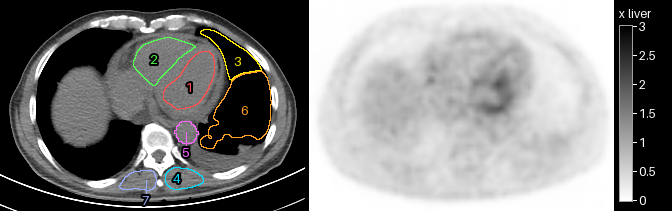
[18F]FDG PET/CT, axial view; CT on the left, PET in inverted gray scale on the right.
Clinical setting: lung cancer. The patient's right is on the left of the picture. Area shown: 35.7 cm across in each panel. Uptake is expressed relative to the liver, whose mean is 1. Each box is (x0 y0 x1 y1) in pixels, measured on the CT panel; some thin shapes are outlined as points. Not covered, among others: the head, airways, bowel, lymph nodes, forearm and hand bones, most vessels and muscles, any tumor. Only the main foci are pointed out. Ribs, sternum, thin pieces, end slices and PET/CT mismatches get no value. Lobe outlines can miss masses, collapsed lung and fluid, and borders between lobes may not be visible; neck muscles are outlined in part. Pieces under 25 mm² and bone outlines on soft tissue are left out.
Level of the lung bases and upper abdomen.
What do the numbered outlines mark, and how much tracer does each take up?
1: left ventricle, mean uptake 1.3 times the liver's
2: right ventricle, mean uptake 0.8 times the liver's
3: left upper lobe, mean uptake 0.2 times the liver's
4: left deep back muscles, mean uptake 0.4 times the liver's
5: aorta, mean uptake 0.8 times the liver's
6: left lower lobe, mean uptake 0.3 times the liver's
7: right deep back muscles, mean uptake 0.5 times the liver's
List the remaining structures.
Liver: (55 67 105 141)
Right lower lobe: outline 43,93 47,93 46,118 54,139 59,145 75,152 101,147 110,136 111,123 137,126 136,148 125,165 112,173 105,171 100,175 92,175 72,171 60,163 47,147 37,120 37,97; mean uptake 0.5 times the liver's
Right middle lobe: (38 29 128 94); mean uptake 0.3 times the liver's
Myocardium: outline 201,45 211,46 217,51 220,77 206,108 199,114 186,115 177,110 193,107 203,99 214,77 214,55 209,50 195,53 180,73 164,87 162,98 157,93 156,85 180,58
Left atrium: (164 102 175 110)
Right atrium: (108 63 152 112); mean uptake 0.9 times the liver's
Inferior vena cava: (121 112 129 115)
Sternum: (142 27 153 32)
Vertebrae (parts of two levels): (143 125 172 161) and (144 160 173 174)
Right ribs: (35 50 52 78) and (30 98 35 122) and (39 140 56 167) and (134 149 145 165) and (88 179 115 187)
Left ribs: (248 47 268 70) and (271 87 277 109) and (264 125 274 147) and (172 147 187 163) and (213 166 245 178)